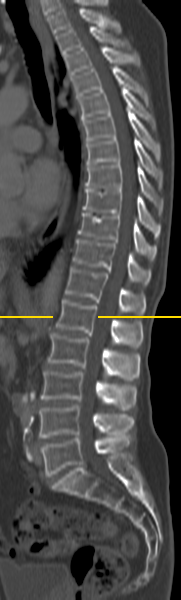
Sagittal CT along the spine; the yellow line, broken over the vertebra, marks the level of the next picture.
Level: L1.
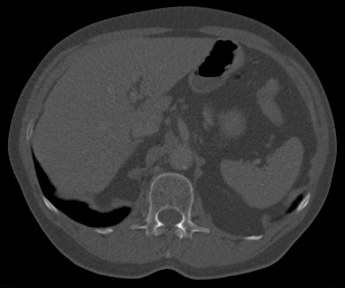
Transverse CT slice, bone window.
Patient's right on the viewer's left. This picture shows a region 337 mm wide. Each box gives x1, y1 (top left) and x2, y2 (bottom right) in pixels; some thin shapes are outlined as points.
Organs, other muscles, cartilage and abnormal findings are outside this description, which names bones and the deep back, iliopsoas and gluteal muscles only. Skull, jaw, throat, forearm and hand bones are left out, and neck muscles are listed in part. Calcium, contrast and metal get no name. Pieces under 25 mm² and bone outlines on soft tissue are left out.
Structures:
- Part of T12: x1=175 y1=230 x2=182 y2=237 and x1=155 y1=228 x2=161 y2=233
- L1 vertebra: x1=131 y1=173 x2=208 y2=237
- Left 11th rib: x1=297 y1=193 x2=310 y2=210
- Left 12th rib: x1=246 y1=236 x2=262 y2=238
- Right 10th rib: x1=26 y1=119 x2=33 y2=138
- Right 11th rib: x1=43 y1=196 x2=56 y2=210
- Right 12th rib: x1=95 y1=228 x2=111 y2=233
- Left deep back muscles: x1=177 y1=234 x2=250 y2=264
- Right deep back muscles: x1=83 y1=233 x2=164 y2=260